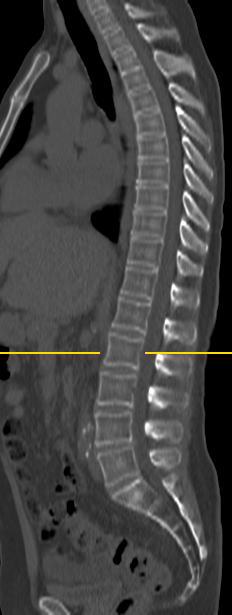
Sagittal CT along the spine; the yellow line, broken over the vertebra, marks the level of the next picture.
The slice is at L2.
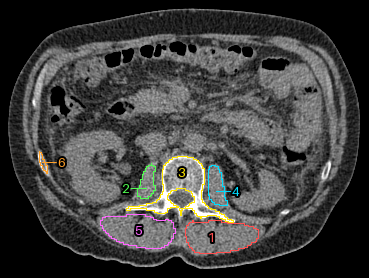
Axial CT, soft-tissue window.
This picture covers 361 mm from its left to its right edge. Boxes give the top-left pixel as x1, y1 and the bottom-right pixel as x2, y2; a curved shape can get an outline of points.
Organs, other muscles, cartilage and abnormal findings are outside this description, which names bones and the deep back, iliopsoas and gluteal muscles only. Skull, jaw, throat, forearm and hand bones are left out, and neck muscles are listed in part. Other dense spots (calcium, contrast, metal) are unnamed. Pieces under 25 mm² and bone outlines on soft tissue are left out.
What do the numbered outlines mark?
1: left paraspinal muscles
2: right psoas muscle
3: L2
4: left psoas muscle
5: right paraspinal muscles
6: right rib 11
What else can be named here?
Left rib 11: x1=322 y1=162 x2=330 y2=178
Left rib 12: x1=282 y1=209 x2=288 y2=213